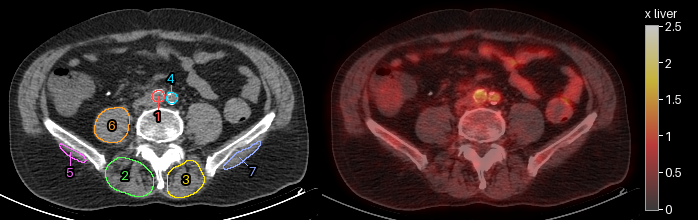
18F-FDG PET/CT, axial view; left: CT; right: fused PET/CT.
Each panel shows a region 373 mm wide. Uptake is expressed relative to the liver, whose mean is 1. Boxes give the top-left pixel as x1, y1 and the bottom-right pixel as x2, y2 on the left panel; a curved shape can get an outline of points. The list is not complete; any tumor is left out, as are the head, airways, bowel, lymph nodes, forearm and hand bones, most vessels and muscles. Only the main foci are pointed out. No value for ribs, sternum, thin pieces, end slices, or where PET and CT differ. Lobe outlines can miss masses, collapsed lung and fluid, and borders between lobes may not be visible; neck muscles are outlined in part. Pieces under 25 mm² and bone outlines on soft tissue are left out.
Lower abdomen, at the iliac crests.
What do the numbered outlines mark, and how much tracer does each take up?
1: right common iliac artery
2: right deep back muscles, mean uptake 0.3 times the liver's
3: left deep back muscles, mean uptake 0.3 times the liver's
4: left common iliac artery
5: right gluteus medius
6: right psoas, mean uptake 0.3 times the liver's
7: left gluteus medius
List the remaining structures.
Right common iliac vein: x1=136 y1=101 x2=143 y2=105
Left psoas: x1=188 y1=104 x2=219 y2=142; mean uptake 0.3 times the liver's
Left ilium: outline 272,112 273,117 265,131 232,151 213,174 208,175 208,158 245,135; mean uptake 0.6 times the liver's
Right ilium: outline 44,119 94,149 103,157 103,166 97,169 83,153 53,135; mean uptake 0.6 times the liver's
Vertebrae (parts of two levels): x1=136 y1=108 x2=182 y2=142 and x1=172 y1=145 x2=183 y2=157 and outline 143,148 149,149 157,158 161,158 170,149 179,155 177,161 170,163 161,172 161,188 158,187 156,173 150,161 142,155; mean uptake 0.6 times the liver's